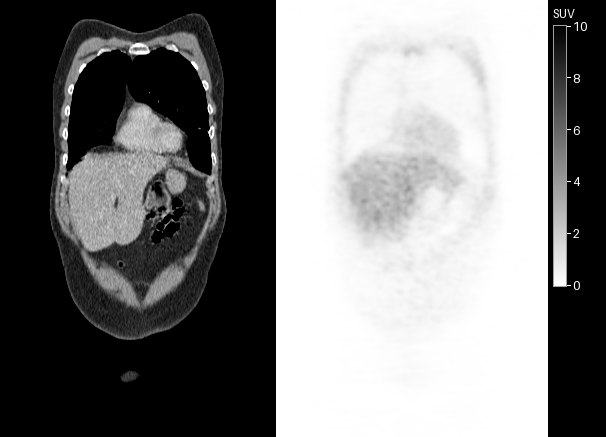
[18F]FDG PET/CT, coronal reformat; CT on the left, PET in inverted gray scale on the right.
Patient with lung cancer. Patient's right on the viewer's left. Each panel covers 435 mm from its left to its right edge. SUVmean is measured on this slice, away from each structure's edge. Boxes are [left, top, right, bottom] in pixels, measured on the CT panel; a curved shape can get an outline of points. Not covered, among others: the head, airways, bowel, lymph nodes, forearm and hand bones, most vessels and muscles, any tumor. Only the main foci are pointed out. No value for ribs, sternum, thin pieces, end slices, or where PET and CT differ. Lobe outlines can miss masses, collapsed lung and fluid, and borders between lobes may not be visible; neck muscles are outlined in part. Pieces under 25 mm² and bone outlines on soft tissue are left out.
The plane lies in the front part of the trunk.
On this slice:
- Liver: [68, 154, 169, 250]; SUVmean 2.3
- Left lower lobe: [187, 129, 210, 173]; SUVmean 0.1
- Right lower lobe: [66, 148, 86, 166]
- Right middle lobe: [68, 105, 120, 151]; SUVmean 0.3
- Left upper lobe: [127, 49, 208, 138]; SUVmean 0.3
- Right upper lobe: [71, 51, 129, 106]; SUVmean 0.3
- Stomach: [140, 169, 185, 220]; SUVmean 1.0
- Myocardium: [154, 120, 185, 153]; SUVmean 1.4
- Left ventricle: [162, 126, 180, 149]; SUVmean 1.4
- Right ventricle: [116, 103, 163, 155]; SUVmean 1.3
- Portal and splenic vein: [111, 193, 115, 200]
- Sternum: [129, 43, 147, 53]
- Right ribs: [98, 49, 105, 53] and [79, 64, 84, 72] and [68, 84, 72, 93] and [65, 107, 69, 115] and [62, 128, 65, 138] and [63, 154, 65, 164] and [60, 174, 64, 181]
- Left ribs: [171, 45, 176, 52] and [191, 60, 197, 68] and [203, 81, 208, 89] and [207, 105, 211, 113] and [209, 126, 213, 138] and [211, 154, 215, 164]